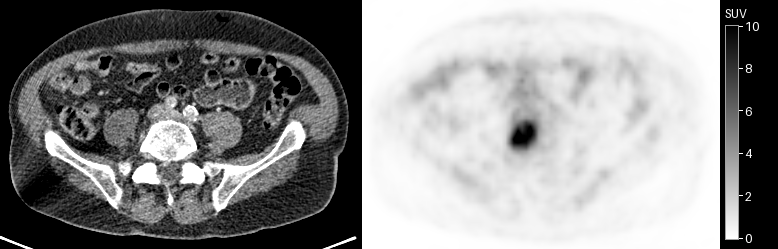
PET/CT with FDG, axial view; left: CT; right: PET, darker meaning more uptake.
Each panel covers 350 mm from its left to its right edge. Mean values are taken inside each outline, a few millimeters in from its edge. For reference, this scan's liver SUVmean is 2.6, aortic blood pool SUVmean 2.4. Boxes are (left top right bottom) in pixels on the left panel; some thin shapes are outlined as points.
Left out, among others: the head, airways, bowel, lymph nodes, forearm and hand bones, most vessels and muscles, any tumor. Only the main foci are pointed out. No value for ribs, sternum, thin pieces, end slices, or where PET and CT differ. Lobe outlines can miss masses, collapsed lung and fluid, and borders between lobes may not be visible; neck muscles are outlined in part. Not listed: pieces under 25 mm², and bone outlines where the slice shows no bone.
The slice passes through the pelvis.
Outlined structures:
Left common iliac artery: (183 105 198 122)
Right common iliac artery: (165 96 176 107)
Left common iliac vein: (163 108 179 118)
Right common iliac vein: (146 105 162 118)
Left deep back muscles: (176 188 208 222); SUVmean 0.9
Right deep back muscles: (126 185 164 221); SUVmean 0.9
Left gluteus medius: (234 153 298 201); SUVmean 0.6
Right gluteus medius: outline 49,159 61,160 84,174 95,183 98,195 83,192 54,172 49,167; SUVmean 0.6
Left psoas: (202 113 239 149); SUVmean 0.9
Left iliacus: (233 143 273 164)
Right psoas: (103 110 138 144); SUVmean 0.9
Right iliacus: (82 153 101 159)
Left ilium: outline 291,120 298,120 304,130 301,145 249,176 216,213 213,193 225,175 226,165 247,167 264,159 276,147; SUVmean 1.4
Right ilium: outline 48,128 55,131 77,156 107,165 112,170 115,182 121,188 118,209 85,173 48,152 45,145; SUVmean 1.5
Sacrum: (189 162 225 175) and (119 162 130 175) and (136 167 145 172)
Vertebra: (142 120 195 159) and (139 171 158 182) and (182 171 199 182) and (168 196 172 202); SUVmean 2.0 away from the focus
Focal uptake in the spine, at (146 117 177 151): peak above SUV 10, the top of the scale.